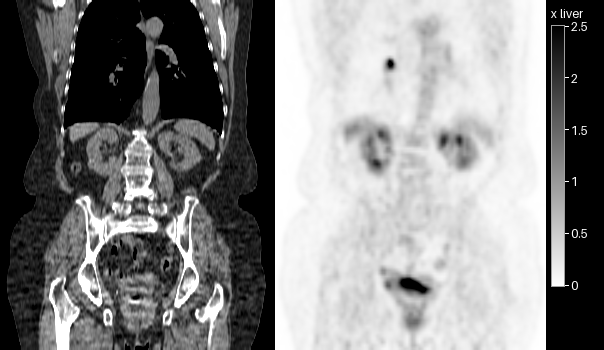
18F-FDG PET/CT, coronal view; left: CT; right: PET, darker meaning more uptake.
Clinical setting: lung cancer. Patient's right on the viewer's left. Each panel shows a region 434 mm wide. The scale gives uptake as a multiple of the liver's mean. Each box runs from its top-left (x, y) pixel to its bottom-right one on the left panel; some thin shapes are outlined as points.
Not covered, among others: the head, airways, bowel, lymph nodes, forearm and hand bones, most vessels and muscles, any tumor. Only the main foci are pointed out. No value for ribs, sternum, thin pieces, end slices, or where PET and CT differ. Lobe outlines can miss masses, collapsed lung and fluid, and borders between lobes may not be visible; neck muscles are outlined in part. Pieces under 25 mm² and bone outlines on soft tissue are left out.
The plane lies in the middle of the trunk.
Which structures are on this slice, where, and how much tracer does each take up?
| Structure | Location | Uptake |
|---|---|---|
| left kidney | (158, 131) to (200, 171) | mean uptake 1.3 times the liver's |
| right kidney | (87, 128) to (117, 177) | mean uptake 1.4 times the liver's |
| liver | (69, 122) to (98, 143) | mean uptake on this slice 1.0 times the whole liver's mean |
| left lower lobe | (156, 53) to (222, 133) | mean uptake 0.2 times the liver's |
| right lower lobe | (64, 37) to (146, 127) | mean uptake 0.2 times the liver's |
| left upper lobe | (141, 0) to (208, 52) | mean uptake 0.2 times the liver's |
| right upper lobe | (75, 0) to (143, 61) | mean uptake 0.2 times the liver's |
| spleen | (174, 119) to (214, 152) | mean uptake 0.6 times the liver's |
| aorta | (142, 69) to (159, 124) and (146, 19) to (163, 36) | mean uptake 0.7 times the liver's |
| pulmonary artery | (162, 47) to (176, 61) | - |
| left gluteus maximus | (220, 244) to (228, 283) | - |
| left gluteus medius | (193, 206) to (222, 274) | mean uptake 0.3 times the liver's |
| right gluteus medius | (48, 203) to (82, 277) | mean uptake 0.3 times the liver's |
| right gluteus minimus | (71, 266) to (77, 274) and (81, 247) to (83, 255) | - |
| left psoas | (153, 153) to (171, 199) | mean uptake 0.3 times the liver's |
| right psoas | (103, 156) to (121, 202) | mean uptake 0.3 times the liver's |
| left ilium, acetabulum and ischium | (174, 197) to (197, 308) | mean uptake 0.4 times the liver's |
| left inferior pubic (ischiopubic) ramus and ischium | (162, 309) to (172, 324) | - |
| right ilium and acetabulum | (76, 197) to (104, 305) | mean uptake 0.4 times the liver's |
| right inferior pubic (ischiopubic) ramus and ischium | (103, 309) to (112, 324) | - |
| sacrum | (105, 216) to (156, 236) and (166, 219) to (175, 236) | mean uptake 0.5 times the liver's |
| left femur | outline (215, 284) (219, 284) (221, 287) (222, 305) (214, 319) (208, 346) (209, 322) (199, 321) (196, 318) (196, 309) (203, 309) (207, 305) (214, 293) | - |
| right femur | (49, 278) to (78, 349) | mean uptake 0.3 times the liver's |
| left scapula | (219, 19) to (225, 58) and (212, 0) to (219, 5) | - |
| right scapula | (53, 0) to (66, 5) | - |
| vertebrae (parts of five levels) | (129, 131) to (150, 149) and (124, 150) to (151, 171) and (123, 172) to (151, 190) and (125, 191) to (156, 199) and (113, 203) to (130, 211) and (148, 203) to (167, 215) | mean uptake 0.6 times the liver's |
| right ribs | (87, 0) to (91, 2) and (78, 12) to (82, 18) and (74, 25) to (77, 33) and (71, 44) to (74, 49) and (70, 56) to (73, 61) and (67, 72) to (69, 77) and (64, 84) to (67, 96) and (62, 106) to (63, 111) and (61, 125) to (63, 133) | - |
| left ribs | (190, 0) to (195, 5) and (199, 12) to (203, 18) and (204, 28) to (208, 33) and (208, 44) to (211, 52) and (214, 62) to (217, 71) and (220, 84) to (222, 93) and (223, 106) to (226, 115) and (221, 131) to (223, 136) and (218, 153) to (219, 158) | - |
On PET there is increased uptake at (167, 137) to (170, 143) and (183, 137) to (185, 143), in or next to the left kidney (highest among them: peak uptake 2.2 times the liver's mean). Increased uptake in or close to the right kidney lies at (100, 162) to (103, 165); peak uptake 2.2 times the liver's mean.
A focus of increased uptake lies in the right lung field, in or next to the right lower lobe, at (111, 59) to (118, 68); peak above 2.5 times the liver's mean, the top of the scale.
There is increased uptake at (125, 278) to (152, 293) (peak above 2.5 times the liver's mean, the top of the scale).